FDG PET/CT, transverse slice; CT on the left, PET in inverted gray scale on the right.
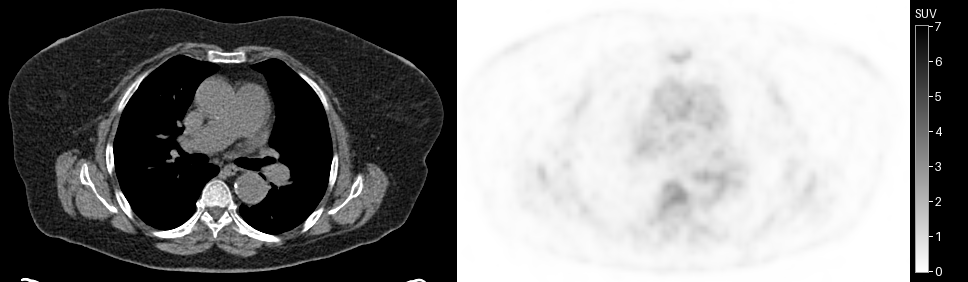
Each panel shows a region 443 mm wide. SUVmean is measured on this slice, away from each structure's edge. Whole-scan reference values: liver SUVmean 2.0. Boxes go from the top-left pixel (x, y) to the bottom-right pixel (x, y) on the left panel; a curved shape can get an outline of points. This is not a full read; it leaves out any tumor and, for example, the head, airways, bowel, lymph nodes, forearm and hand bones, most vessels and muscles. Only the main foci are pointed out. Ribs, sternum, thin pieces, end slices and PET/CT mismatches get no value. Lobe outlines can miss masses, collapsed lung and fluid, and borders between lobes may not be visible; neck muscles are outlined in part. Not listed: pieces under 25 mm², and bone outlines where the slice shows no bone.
Chest.
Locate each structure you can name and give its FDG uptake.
On this slice:
- Left lower lobe: (240, 177) to (327, 233); SUVmean 0.4, well below the liver
- Right lower lobe: (134, 164) to (218, 228); SUVmean 0.4, well below the liver
- Left upper lobe: (252, 60) to (332, 182); SUVmean 0.3, well below the liver
- Right upper lobe: (114, 55) to (218, 208); SUVmean 0.3, well below the liver
- Aorta: (196, 78) to (231, 114) and (236, 170) to (267, 205); SUVmean 1.3, below the liver
- Pulmonary artery: (183, 84) to (267, 151) and (272, 166) to (287, 182); SUVmean 1.2, below the liver
- Left deep back muscles: (220, 227) to (253, 248); SUVmean 0.7
- Right deep back muscles: (185, 226) to (210, 243); SUVmean 0.6
- Left scapula: (329, 177) to (362, 213)
- Right scapula: (80, 165) to (116, 212)
- Sternum: (210, 52) to (242, 62)
- Vertebrae (parts of two levels): (200, 180) to (231, 206) and (202, 212) to (211, 220) and (220, 214) to (230, 222) and (205, 220) to (227, 236); SUVmean 2.4
- Right ribs: (119, 80) to (141, 111) and (106, 146) to (113, 174) and (117, 193) to (131, 219) and outline (198, 202) (202, 206) (202, 211) (187, 233) (170, 237) (156, 234) (175, 229) (187, 222) (196, 213)
- Left ribs: (302, 75) to (327, 108) and (329, 155) to (336, 188) and outline (232, 204) (235, 213) (246, 224) (276, 240) (257, 239) (243, 233) (230, 213) and (302, 209) to (321, 231)